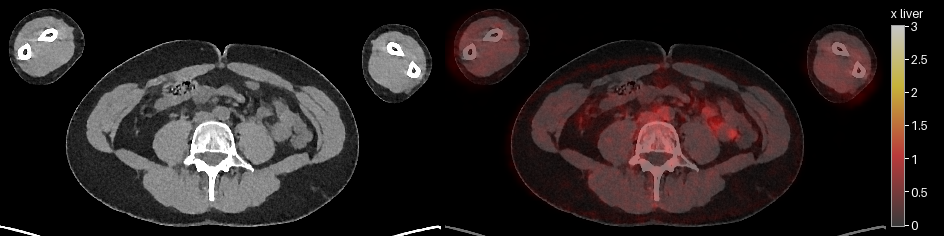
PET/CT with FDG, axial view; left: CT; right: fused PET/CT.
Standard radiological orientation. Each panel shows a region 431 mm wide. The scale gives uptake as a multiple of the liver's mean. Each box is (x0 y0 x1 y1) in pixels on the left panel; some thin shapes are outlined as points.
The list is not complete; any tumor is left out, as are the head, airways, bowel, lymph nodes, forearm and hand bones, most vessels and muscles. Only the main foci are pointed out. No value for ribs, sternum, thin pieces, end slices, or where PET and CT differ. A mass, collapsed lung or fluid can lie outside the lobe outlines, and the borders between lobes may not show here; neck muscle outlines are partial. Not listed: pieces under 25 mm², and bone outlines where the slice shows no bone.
Abdomen.
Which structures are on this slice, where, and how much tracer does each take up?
Structures:
Left deep back muscles: (218 171 276 210); mean uptake 0.2 times the liver's
Right deep back muscles: (144 169 207 210); mean uptake 0.3 times the liver's
Left psoas: (238 122 271 161); mean uptake 0.2 times the liver's
Right psoas: (155 120 190 159); mean uptake 0.3 times the liver's
Vertebra: outline 206,122 227,125 237,155 253,168 231,165 227,172 218,170 214,177 213,199 209,199 208,173 197,170 195,159 216,166 227,159 228,154 210,150 195,152 193,162 184,164 184,159 191,155 195,129; mean uptake 0.6 times the liver's